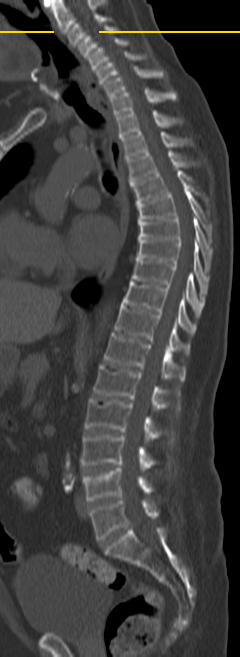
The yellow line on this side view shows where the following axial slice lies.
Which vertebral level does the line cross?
The line crosses the C3 vertebral body.
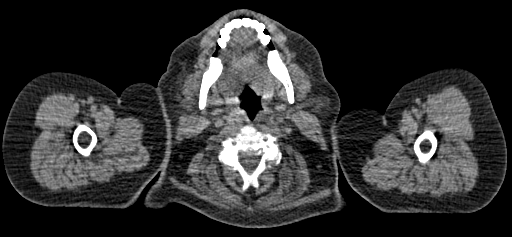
Axial CT, soft-tissue window.
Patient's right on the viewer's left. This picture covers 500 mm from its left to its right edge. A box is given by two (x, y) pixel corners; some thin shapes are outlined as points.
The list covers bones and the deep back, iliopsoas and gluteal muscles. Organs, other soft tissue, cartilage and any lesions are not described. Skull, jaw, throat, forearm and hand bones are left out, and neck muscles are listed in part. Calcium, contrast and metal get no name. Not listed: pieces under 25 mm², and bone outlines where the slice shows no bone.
Part of C2: (241, 125)-(254, 132). C3 vertebra at (223, 133)-(276, 151). The part of C4 is at outline (272, 148) (280, 153) (279, 161) (276, 155) (271, 158) (269, 154) (264, 158) (265, 167) (256, 176) (257, 186) (249, 184) (245, 189) (241, 173) (233, 164) (224, 163) (220, 158) (223, 150) (233, 150) (237, 163) (251, 175) (266, 150). Left humerus: (414, 130)-(436, 163). The right humerus is at (73, 124)-(96, 155).